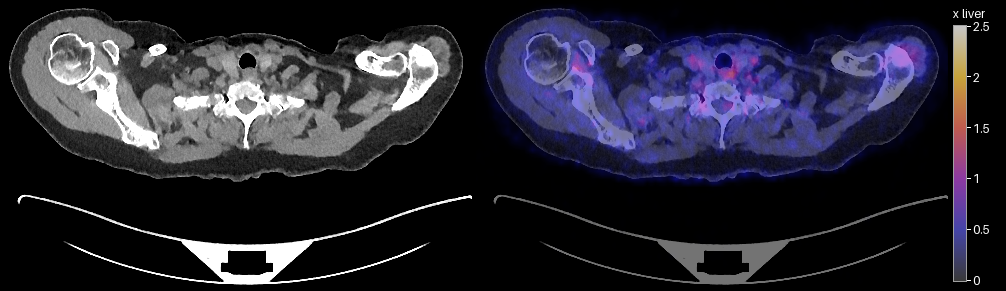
18F-FDG PET/CT, axial view; left: CT; right: fused PET/CT.
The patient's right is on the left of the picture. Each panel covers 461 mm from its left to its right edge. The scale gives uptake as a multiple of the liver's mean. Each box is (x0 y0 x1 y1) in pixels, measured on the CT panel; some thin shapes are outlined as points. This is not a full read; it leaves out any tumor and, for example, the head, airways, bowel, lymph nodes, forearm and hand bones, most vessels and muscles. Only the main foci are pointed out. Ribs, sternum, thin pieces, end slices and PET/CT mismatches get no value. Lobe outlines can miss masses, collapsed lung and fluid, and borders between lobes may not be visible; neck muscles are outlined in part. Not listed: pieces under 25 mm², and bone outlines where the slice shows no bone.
Level of the thoracic inlet.
Anatomy and uptake:
- Left thyroid lobe: (258 55 271 71)
- Right thyroid lobe: (223 55 235 75)
- Left deep back muscles: (252 118 282 143); mean uptake 0.3 times the liver's
- Right deep back muscles: (208 118 241 143); mean uptake 0.3 times the liver's
- Left clavicle: (352 50 408 74); mean uptake 0.2 times the liver's
- Right clavicle: (150 43 168 54)
- Right humerus: (49 33 94 85); mean uptake 0.2 times the liver's
- Left scapula: (389 44 438 114); mean uptake 0.5 times the liver's
- Right scapula: outline 95,67 106,73 116,72 114,91 120,109 132,123 156,135 156,148 146,149 126,142 118,124 95,102 95,93 77,88 77,84 85,80 and (104 40 117 59); mean uptake 0.4 times the liver's
- Vertebrae (parts of two levels): (229 81 259 90) and outline 228,91 244,96 234,102 243,114 251,113 257,106 257,102 248,96 259,91 266,102 276,102 281,107 278,115 260,113 251,121 247,147 243,144 245,124 236,115 219,117 214,113 215,105 229,100; mean uptake 0.6 times the liver's
- Right rib: (174 91 224 109)
- Left rib: (271 94 304 107)